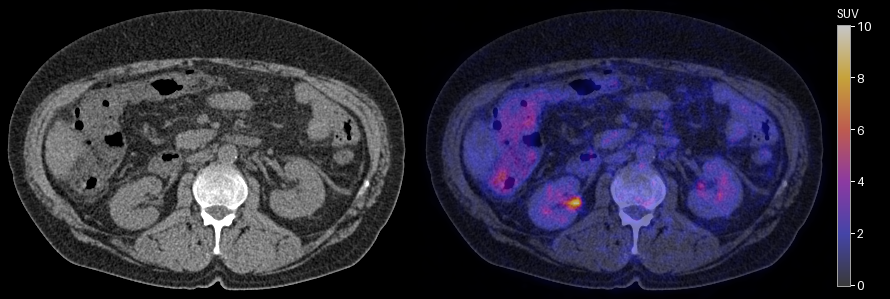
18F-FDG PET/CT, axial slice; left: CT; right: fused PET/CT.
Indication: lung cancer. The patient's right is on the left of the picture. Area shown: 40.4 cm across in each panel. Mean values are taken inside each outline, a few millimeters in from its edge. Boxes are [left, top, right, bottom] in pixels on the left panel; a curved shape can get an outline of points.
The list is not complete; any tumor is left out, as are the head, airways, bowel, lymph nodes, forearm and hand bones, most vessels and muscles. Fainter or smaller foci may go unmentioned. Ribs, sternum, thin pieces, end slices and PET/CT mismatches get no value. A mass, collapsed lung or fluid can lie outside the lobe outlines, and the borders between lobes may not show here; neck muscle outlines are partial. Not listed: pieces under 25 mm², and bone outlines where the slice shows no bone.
Abdominal level.
Left kidney, [270, 160, 324, 218], mean SUV 2.4. Right kidney, [110, 177, 161, 228], mean SUV 2.5. The liver is at [45, 120, 83, 178], mean SUV 1.7. Pancreas [176, 131, 206, 148]: mean SUV 2.1. The aorta is at [218, 143, 237, 162], mean SUV 1.8. IVC at [187, 151, 207, 162]. The left paraspinal muscles are at [222, 226, 298, 270], mean SUV 0.8. Right paraspinal muscles, [138, 226, 212, 268], mean SUV 0.8. The left psoas muscle is at [247, 180, 257, 213]. The right psoas muscle is at [178, 177, 190, 208], mean SUV 0.8. The vertebra is at [193, 175, 246, 208] and outline 202,212 215,220 221,220 228,215 232,215 229,224 224,224 220,228 218,253 215,253 215,226 205,224, mean SUV 2.4.
On PET there is increased uptake at [143, 196, 163, 210], in or next to the right kidney (SUV up to 9.3 here).
Further areas of uptake in the abdomen or pelvis: [75, 170, 88, 187]; SUV up to 5.1 here.